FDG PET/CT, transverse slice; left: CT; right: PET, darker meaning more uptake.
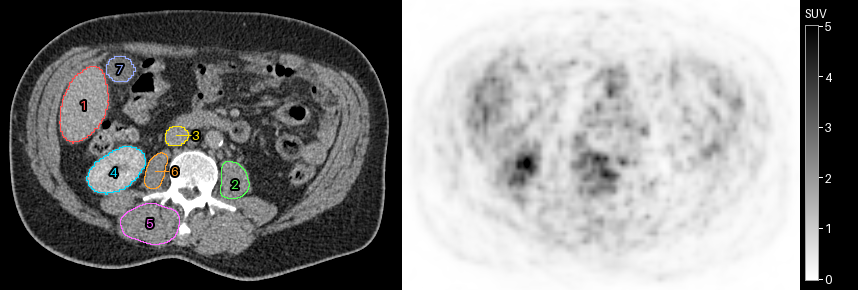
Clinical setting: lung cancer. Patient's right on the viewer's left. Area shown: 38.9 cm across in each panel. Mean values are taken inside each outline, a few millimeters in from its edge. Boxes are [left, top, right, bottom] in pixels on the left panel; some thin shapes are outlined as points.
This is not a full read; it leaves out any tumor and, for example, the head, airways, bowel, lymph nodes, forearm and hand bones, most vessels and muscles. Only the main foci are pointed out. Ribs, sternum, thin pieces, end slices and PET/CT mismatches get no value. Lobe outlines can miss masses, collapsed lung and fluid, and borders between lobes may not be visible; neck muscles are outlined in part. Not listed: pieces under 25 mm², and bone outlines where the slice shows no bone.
The slice passes through the abdomen.
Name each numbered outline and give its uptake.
1: liver, SUVmean 1.9
2: left psoas, SUVmean 0.8
3: inferior vena cava, SUVmean 1.7
4: right kidney, SUVmean 2.5
5: right deep back muscles, SUVmean 0.8
6: right psoas, SUVmean 0.9
7: gallbladder, SUVmean 1.2
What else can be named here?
Aorta: [205, 130, 222, 146]; SUVmean 0.9
Left deep back muscles: [190, 210, 250, 253]; SUVmean 0.9
Vertebra: outline 185,152 199,152 215,162 216,181 210,189 210,197 233,207 233,211 205,202 202,206 192,206 185,215 182,204 174,202 171,197 143,198 171,188 169,167; SUVmean 2.6
Increased uptake in or close to the right kidney lies at [116, 157, 129, 170]; peak above SUV 5, the top of the scale.